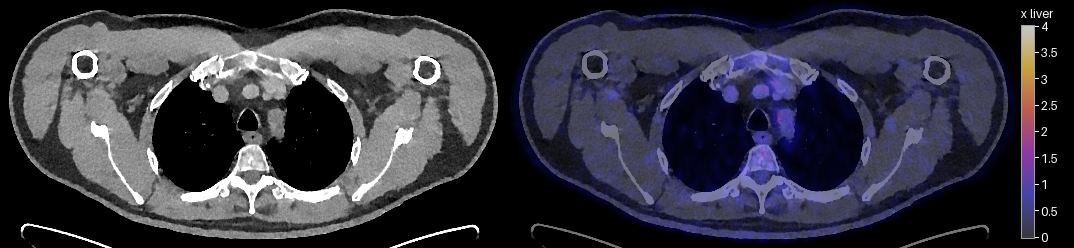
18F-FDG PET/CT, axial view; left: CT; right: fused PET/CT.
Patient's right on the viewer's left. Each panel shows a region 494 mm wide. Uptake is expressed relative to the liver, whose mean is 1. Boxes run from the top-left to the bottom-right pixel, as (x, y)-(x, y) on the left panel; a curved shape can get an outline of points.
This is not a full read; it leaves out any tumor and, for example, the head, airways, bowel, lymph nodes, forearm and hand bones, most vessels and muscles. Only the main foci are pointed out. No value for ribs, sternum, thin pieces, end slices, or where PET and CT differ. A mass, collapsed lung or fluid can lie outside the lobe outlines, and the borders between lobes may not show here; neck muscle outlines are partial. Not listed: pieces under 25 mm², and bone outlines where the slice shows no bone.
Chest.
Structures:
Left lower lobe: (279, 175)-(331, 191)
Left upper lobe: (266, 79)-(352, 181); mean uptake 0.2 times the liver's
Right upper lobe: (152, 78)-(243, 191); mean uptake 0.2 times the liver's
Left deep back muscles: (257, 191)-(287, 213); mean uptake 0.4 times the liver's
Right deep back muscles: (214, 190)-(247, 212); mean uptake 0.4 times the liver's
Left humerus: (415, 55)-(440, 83); mean uptake 0.1 times the liver's
Right humerus: (72, 49)-(97, 77); mean uptake 0.1 times the liver's
Left scapula: outline (399, 129) (411, 129) (411, 140) (397, 149) (386, 171) (360, 200) (355, 200) (353, 195) (359, 188) (374, 181) (387, 166)
Right scapula: outline (92, 122) (105, 125) (108, 130) (109, 152) (114, 164) (128, 186) (142, 198) (142, 203) (135, 201) (134, 195) (115, 171) (106, 144) (92, 134)
Sternum: (221, 50)-(278, 74)
Vertebrae (parts of two levels): (235, 145)-(268, 171) and (259, 176)-(268, 183) and (233, 178)-(243, 184) and outline (264, 182) (269, 182) (269, 184) (258, 190) (254, 198) (254, 214) (250, 214) (247, 193) (242, 187) (235, 186) (235, 184) (255, 187) and (220, 187)-(229, 197) and (272, 188)-(283, 198); mean uptake 0.9 times the liver's
Right ribs: (191, 56)-(223, 81) and (151, 80)-(171, 109) and (148, 148)-(156, 173) and outline (234, 168) (233, 177) (217, 195) (197, 201) (180, 198) (182, 194) (205, 191) (225, 179)
Left ribs: (279, 59)-(307, 84) and (328, 79)-(347, 101) and (352, 137)-(359, 164) and outline (268, 168) (275, 178) (299, 191) (322, 191) (334, 187) (339, 189) (319, 201) (288, 197) (273, 182)